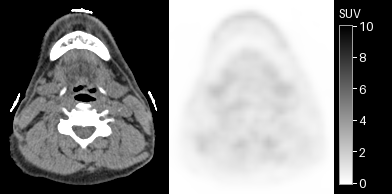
18F-FDG PET/CT, axial view; left: CT; right: PET, darker meaning more uptake.
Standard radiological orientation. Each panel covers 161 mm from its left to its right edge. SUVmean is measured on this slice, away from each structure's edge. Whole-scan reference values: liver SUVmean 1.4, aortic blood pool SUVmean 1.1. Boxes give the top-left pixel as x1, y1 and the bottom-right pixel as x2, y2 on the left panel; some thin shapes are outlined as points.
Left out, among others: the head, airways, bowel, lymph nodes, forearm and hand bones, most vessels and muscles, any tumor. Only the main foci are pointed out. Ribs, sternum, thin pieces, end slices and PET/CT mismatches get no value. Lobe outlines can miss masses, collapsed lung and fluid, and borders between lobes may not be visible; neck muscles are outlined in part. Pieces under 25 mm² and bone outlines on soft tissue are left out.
Level of the middle cervical spine.
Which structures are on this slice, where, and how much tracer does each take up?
Cervical vertebrae (parts of two levels): x1=78 y1=103 x2=89 y2=108 and x1=58 y1=109 x2=112 y2=146; SUVmean about 1.2